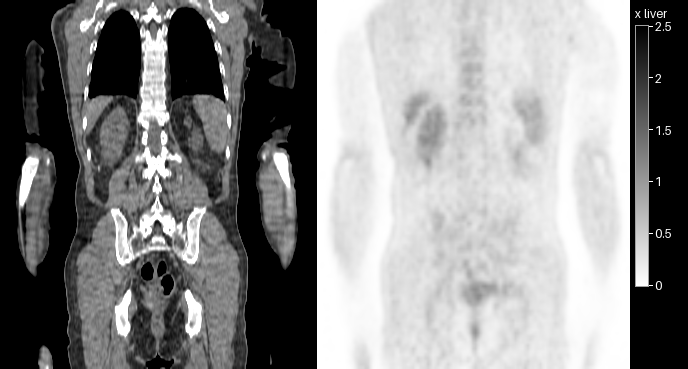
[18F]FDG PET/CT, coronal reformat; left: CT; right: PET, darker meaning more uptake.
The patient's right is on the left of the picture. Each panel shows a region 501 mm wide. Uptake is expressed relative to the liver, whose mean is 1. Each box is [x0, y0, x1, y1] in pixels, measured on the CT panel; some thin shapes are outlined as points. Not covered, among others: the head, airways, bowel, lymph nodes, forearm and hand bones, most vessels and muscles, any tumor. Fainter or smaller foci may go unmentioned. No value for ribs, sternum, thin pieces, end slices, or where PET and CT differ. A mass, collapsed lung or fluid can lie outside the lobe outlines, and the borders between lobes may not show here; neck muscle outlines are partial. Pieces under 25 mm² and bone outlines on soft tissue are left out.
The plane lies in the back part of the trunk.
The left kidney is at [189, 138, 195, 149]. The right kidney is at [99, 106, 128, 165], mean uptake 1.0 times the liver's. Liver [86, 97, 111, 130]: mean uptake on this slice 1.0 times the whole liver's mean. The left lower lobe is at [168, 6, 224, 99], mean uptake 0.2 times the liver's. Right lower lobe, [88, 13, 140, 96], mean uptake 0.3 times the liver's. Right upper lobe: [102, 13, 115, 30]. The spleen is at [192, 94, 226, 152], mean uptake 0.7 times the liver's. Left deep back muscles [163, 172, 188, 212] and [154, 0, 167, 8]: mean uptake 0.3 times the liver's. Right deep back muscles, [125, 175, 150, 221] and [136, 0, 150, 12], mean uptake 0.4 times the liver's. Left gluteus maximus, [205, 247, 239, 365], mean uptake 0.2 times the liver's. Right gluteus maximus, [76, 247, 112, 368], mean uptake 0.3 times the liver's. Left gluteus medius, [200, 216, 224, 265], mean uptake 0.3 times the liver's. The right gluteus medius is at [91, 213, 115, 268], mean uptake 0.3 times the liver's. The left ilium is at [184, 206, 205, 262], mean uptake 0.5 times the liver's. Left ischium [185, 291, 201, 337]: mean uptake 0.3 times the liver's. Right ilium [111, 210, 131, 265]: mean uptake 0.6 times the liver's. Right ischium, [115, 291, 130, 337], mean uptake 0.3 times the liver's. Sacrum, [128, 225, 168, 259] and [163, 222, 186, 259], mean uptake 0.5 times the liver's. Left scapula: outline 208,0 211,0 213,8 216,9 217,13 226,13 227,18 226,21 223,22 223,24 221,21 219,21 218,18 216,18 216,16 212,12. Right scapula at outline 99,0 104,0 104,2 100,8 97,9 96,15 93,19 93,24 91,24 90,27 87,27 86,30 81,30 81,22 83,22 84,19 92,18. Vertebrae (parts of 13 levels), [148, 3, 157, 12] and [140, 13, 164, 21] and [144, 31, 163, 46] and [144, 47, 164, 62] and [143, 63, 164, 77] and [141, 78, 164, 93] and [141, 94, 165, 108] and [140, 113, 164, 127] and [142, 131, 147, 143] and [161, 131, 166, 143] and [136, 147, 179, 177] and [143, 169, 146, 177] and [166, 169, 170, 174] and [153, 175, 161, 193] and [151, 197, 161, 212] and [143, 216, 169, 224], mean uptake 0.6 times the liver's. Right ribs at [105, 3, 115, 12] and [132, 13, 139, 18] and [94, 22, 103, 33] and [140, 28, 145, 37] and [90, 41, 96, 52] and [142, 44, 144, 49] and [87, 63, 90, 74] and [84, 88, 87, 99] and [83, 116, 85, 130] and [87, 150, 89, 158]. The left ribs are at [189, 0, 200, 8] and [166, 9, 172, 18] and [207, 19, 214, 30] and [162, 25, 166, 33] and [215, 41, 221, 52] and [165, 41, 166, 49] and [220, 63, 224, 74] and [224, 84, 227, 99] and [227, 116, 230, 127] and [227, 147, 229, 158].